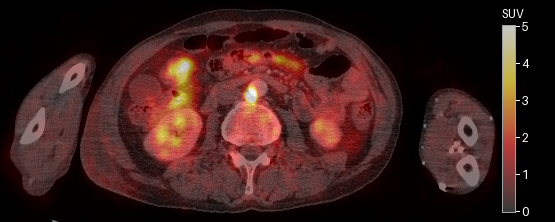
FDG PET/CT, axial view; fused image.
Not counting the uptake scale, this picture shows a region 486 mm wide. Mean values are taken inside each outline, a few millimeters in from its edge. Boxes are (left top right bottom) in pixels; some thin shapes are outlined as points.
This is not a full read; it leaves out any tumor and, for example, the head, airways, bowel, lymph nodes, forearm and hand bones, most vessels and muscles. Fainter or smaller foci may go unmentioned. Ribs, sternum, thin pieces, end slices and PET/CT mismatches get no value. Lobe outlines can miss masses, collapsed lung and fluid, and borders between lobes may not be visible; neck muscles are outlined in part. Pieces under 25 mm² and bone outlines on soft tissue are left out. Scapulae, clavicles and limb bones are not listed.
The slice passes through the abdomen.
[{"structure": "gallbladder", "location": "(131 75 159 99)", "uptake": "SUVmean 1.0"}, {"structure": "left kidney", "location": "(309 120 341 148)", "uptake": "SUVmean 2.2"}, {"structure": "right kidney", "location": "(143 109 201 160)", "uptake": "SUVmean 2.3"}, {"structure": "aorta", "location": "(248 80 267 97)"}, {"structure": "inferior vena cava", "location": "(220 87 239 103)"}, {"structure": "left deep back muscles", "location": "(257 163 325 200)", "uptake": "SUVmean 0.6"}, {"structure": "right deep back muscles", "location": "(176 164 244 200)", "uptake": "SUVmean 0.6"}, {"structure": "left psoas", "location": "(282 112 304 151)", "uptake": "SUVmean 0.5"}, {"structure": "right psoas", "location": "(203 115 216 149)", "uptake": "SUVmean 0.6"}, {"structure": "vertebra", "location": "(222 103 281 145) and outline 263,153 267,156 268,163 265,165 259,163 253,170 252,192 248,194 245,192 248,173 244,165 237,166 234,163 233,155 241,155 245,160 255,161", "uptake": "SUVmean 1.7"}]
On PET there is increased uptake at (174 97 180 102), in or next to the right kidney (peak SUV 4.5 in this picture).
There is a focus of increased uptake at the edge of the aorta (peak above SUV 5, the top of the scale), at (245 88 255 102).
Further areas of uptake in the abdomen or pelvis: (176 61 189 76); peak above SUV 5, the top of the scale.